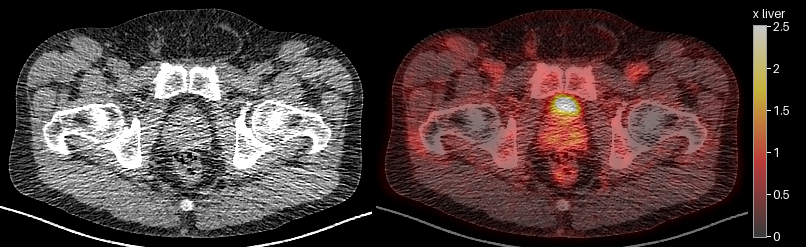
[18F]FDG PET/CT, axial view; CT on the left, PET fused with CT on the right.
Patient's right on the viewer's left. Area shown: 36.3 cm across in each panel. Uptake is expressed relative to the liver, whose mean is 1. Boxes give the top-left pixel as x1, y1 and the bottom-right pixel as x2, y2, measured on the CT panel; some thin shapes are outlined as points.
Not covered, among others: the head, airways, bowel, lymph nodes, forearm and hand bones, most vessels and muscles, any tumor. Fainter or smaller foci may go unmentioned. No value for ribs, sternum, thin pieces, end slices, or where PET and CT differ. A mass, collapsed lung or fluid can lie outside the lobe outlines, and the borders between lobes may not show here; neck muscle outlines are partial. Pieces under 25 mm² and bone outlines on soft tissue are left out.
Pelvis.
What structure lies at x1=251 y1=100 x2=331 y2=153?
Left femur, mean uptake 0.2 times the liver's.
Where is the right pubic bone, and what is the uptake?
At x1=151 y1=64 x2=187 y2=98; mean uptake 0.7 times the liver's.
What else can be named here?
Left pubic bone: x1=189 y1=65 x2=222 y2=100; mean uptake 0.7 times the liver's
Left acetabulum and ischium: x1=232 y1=107 x2=274 y2=169; mean uptake 0.5 times the liver's
Right femoral artery: x1=107 y1=59 x2=116 y2=69
Right iliopsoas: x1=81 y1=70 x2=106 y2=95; mean uptake 0.3 times the liver's
Left gluteus maximus: x1=201 y1=156 x2=337 y2=226; mean uptake 0.2 times the liver's
Left iliopsoas: x1=272 y1=71 x2=304 y2=103; mean uptake 0.3 times the liver's
Left femoral artery: x1=263 y1=62 x2=271 y2=72
Right gluteus maximus: x1=38 y1=152 x2=173 y2=224; mean uptake 0.2 times the liver's
Coccyx or lowest sacrum: x1=181 y1=199 x2=191 y2=209
Right femoral vein: x1=115 y1=61 x2=128 y2=75
Right femur: x1=43 y1=103 x2=123 y2=154; mean uptake 0.2 times the liver's
Right acetabulum and ischium: x1=103 y1=111 x2=140 y2=169; mean uptake 0.5 times the liver's
Left femoral vein: x1=249 y1=64 x2=262 y2=78
There is increased uptake at x1=179 y1=97 x2=200 y2=112 (peak over 2.5 x liver, where the scale ends).